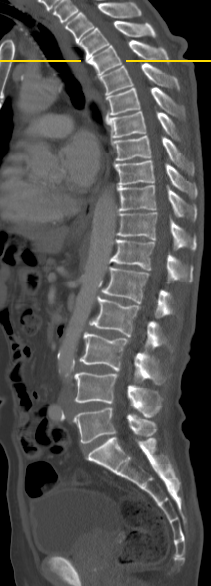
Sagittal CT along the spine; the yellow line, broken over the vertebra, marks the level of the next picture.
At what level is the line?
Level: T4.
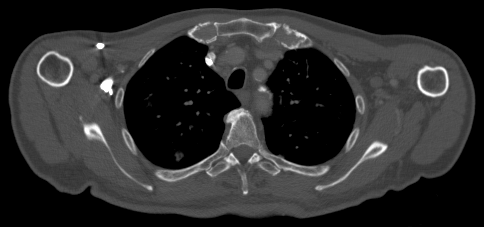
Axial CT, bone window.
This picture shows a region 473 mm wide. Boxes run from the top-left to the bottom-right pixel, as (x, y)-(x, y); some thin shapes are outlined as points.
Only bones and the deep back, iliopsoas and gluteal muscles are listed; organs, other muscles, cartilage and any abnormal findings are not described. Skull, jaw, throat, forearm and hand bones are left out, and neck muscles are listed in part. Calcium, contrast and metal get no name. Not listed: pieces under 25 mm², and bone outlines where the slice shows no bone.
Anatomy:
T4 vertebra: (226, 110)-(259, 148) and (242, 175)-(247, 194)
Part of T5: (206, 152)-(239, 175) and (248, 153)-(279, 175)
Left 1st rib: (283, 26)-(310, 48)
Left 2nd rib: (334, 58)-(349, 75)
Left 3rd rib: (356, 95)-(364, 112)
Left 4th rib: (347, 127)-(358, 151)
Left 5th rib: outline (260, 145) (266, 152) (291, 163) (305, 167) (329, 166) (329, 169) (319, 175) (281, 169) (260, 154)
Right 1st rib: (188, 24)-(201, 41)
Right 2nd rib: (139, 49)-(155, 66)
Right 3rd rib: (116, 87)-(122, 106)
Right 4th rib: (122, 127)-(135, 154)
Right 5th rib: outline (221, 142) (226, 145) (226, 153) (206, 170) (193, 172) (173, 182) (154, 174) (156, 170) (187, 169) (215, 153)
Sternum: (215, 18)-(270, 41)
Left humerus: (416, 65)-(449, 97)
Right humerus: (36, 50)-(73, 87)
Left scapula: outline (377, 139) (386, 144) (380, 155) (362, 162) (340, 182) (321, 190) (316, 189) (317, 185) (331, 183) (343, 176)
Right scapula: outline (80, 115) (98, 125) (117, 162) (135, 180) (150, 185) (150, 190) (128, 177) (103, 144) (88, 139)
Left deep back muscles: (250, 170)-(279, 189)
Right deep back muscles: (206, 170)-(239, 191)